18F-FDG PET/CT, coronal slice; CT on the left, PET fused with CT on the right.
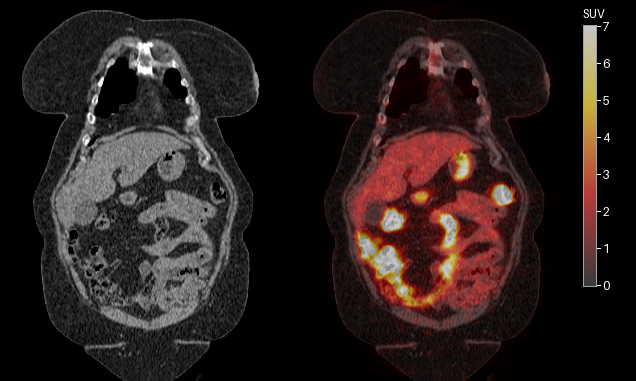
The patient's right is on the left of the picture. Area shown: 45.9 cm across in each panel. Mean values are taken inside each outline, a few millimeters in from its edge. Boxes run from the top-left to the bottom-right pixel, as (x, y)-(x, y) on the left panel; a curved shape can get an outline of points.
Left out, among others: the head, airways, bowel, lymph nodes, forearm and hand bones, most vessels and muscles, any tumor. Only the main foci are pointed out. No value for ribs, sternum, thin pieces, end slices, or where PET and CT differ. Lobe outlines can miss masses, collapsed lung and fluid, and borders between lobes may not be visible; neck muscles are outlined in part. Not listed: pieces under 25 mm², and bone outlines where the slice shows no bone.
The plane lies in the front part of the trunk.
[{"structure": "gallbladder", "location": "(74, 199)-(96, 224)", "uptake": "SUVmean 0.7"}, {"structure": "liver", "location": "outline (136, 131) (168, 133) (186, 145) (186, 147) (168, 149) (160, 153) (137, 181) (125, 187) (122, 187) (117, 179) (123, 167) (117, 166) (110, 175) (115, 184) (110, 196) (97, 202) (86, 200) (85, 198) (81, 200) (73, 208) (71, 226) (64, 228) (56, 209) (56, 197) (60, 190) (64, 186) (71, 184) (86, 170) (97, 146) (103, 145) (112, 139) (117, 139) (126, 133) (135, 133)", "uptake": "SUVmean 2.1"}, {"structure": "right middle lobe", "location": "(95, 94)-(134, 115)", "uptake": "SUVmean 0.2"}, {"structure": "left upper lobe", "location": "(165, 69)-(185, 97)"}, {"structure": "right upper lobe", "location": "(99, 60)-(135, 98)", "uptake": "SUVmean 0.3"}, {"structure": "stomach", "location": "(156, 150)-(183, 181) and (119, 190)-(136, 204)", "uptake": "SUVmean 4.3; in or next to it: peak above SUV 7, the top of the scale"}, {"structure": "sternum", "location": "(136, 43)-(152, 74)"}, {"structure": "right ribs", "location": "(107, 60)-(113, 67) and (98, 79)-(103, 85) and (93, 96)-(97, 104) and (88, 113)-(94, 123) and (83, 135)-(89, 144)"}, {"structure": "left ribs", "location": "(172, 62)-(174, 67) and (180, 79)-(186, 85) and (186, 96)-(192, 102)"}]
There is also increased uptake at (67, 233)-(124, 305), (200, 184)-(221, 205) and (132, 297)-(140, 303) (brightest of these: peak above SUV 7, the top of the scale), outside the named organs. Uptake is also increased at (148, 214)-(166, 249), (90, 208)-(113, 232) and (148, 253)-(167, 279) (brightest of these: peak above SUV 7, the top of the scale).